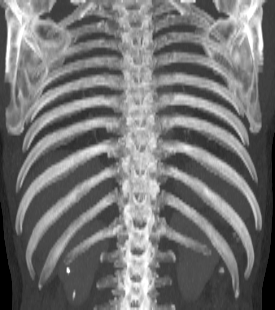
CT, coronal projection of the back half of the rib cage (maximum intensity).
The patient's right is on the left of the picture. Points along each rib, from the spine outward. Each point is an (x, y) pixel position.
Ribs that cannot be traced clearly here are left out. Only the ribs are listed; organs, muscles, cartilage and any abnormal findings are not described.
Right 1st rib: (101, 2) (81, 6)
Right 2nd rib: (103, 12) (64, 22)
Right 3rd rib: (106, 28) (85, 30)
Right 4th rib: (108, 43) (87, 45) (67, 56)
Right 5th rib: (108, 60) (87, 62) (66, 70)
Right 6th rib: (108, 79) (87, 81) (66, 88)
Right 7th rib: (109, 100) (88, 102) (67, 109)
Right 8th rib: (110, 123) (89, 123) (69, 134)
Right 9th rib: (110, 147) (89, 152) (68, 165)
Right 10th rib: (110, 171) (89, 184) (68, 201)
Right 11th rib: (110, 198) (89, 215) (67, 236)
Right 12th rib: (109, 230) (87, 242) (66, 258)
Left 1st rib: (181, 12)
Left 2nd rib: (160, 9) (204, 15)
Left 3rd rib: (164, 22) (184, 20) (205, 24)
Left 4th rib: (166, 39) (186, 36)
Left 5th rib: (166, 58) (187, 56) (207, 64)
Left 6th rib: (166, 78) (187, 79) (208, 85)
Left 7th rib: (167, 98) (188, 98) (209, 107)
Left 8th rib: (168, 121) (189, 122) (210, 130)
Left 9th rib: (169, 147) (189, 150) (210, 162)
Left 10th rib: (168, 170) (189, 180) (210, 197)
Left 11th rib: (168, 198) (189, 212) (209, 230)
Left 12th rib: (167, 231) (188, 241) (208, 250)